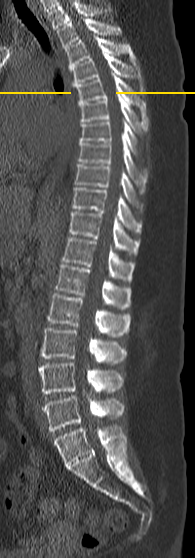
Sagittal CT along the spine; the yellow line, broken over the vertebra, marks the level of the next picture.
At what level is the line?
The line runs through the body of T5.
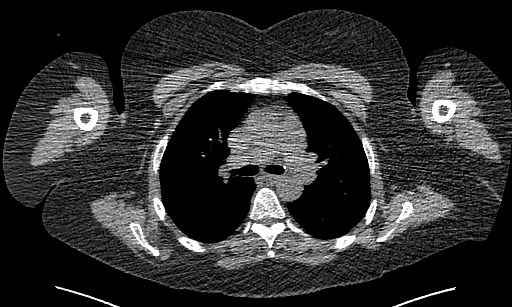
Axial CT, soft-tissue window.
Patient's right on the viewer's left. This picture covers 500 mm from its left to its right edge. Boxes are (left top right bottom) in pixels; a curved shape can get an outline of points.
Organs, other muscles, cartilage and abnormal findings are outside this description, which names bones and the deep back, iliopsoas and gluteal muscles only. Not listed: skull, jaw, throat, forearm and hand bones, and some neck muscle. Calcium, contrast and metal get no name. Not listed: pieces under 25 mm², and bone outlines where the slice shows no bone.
[{"structure": "T5 vertebra", "location": "(251 188 283 218) and (253 226 282 246)"}, {"structure": "part of T6", "location": "(253 224 264 228) and (273 223 281 228)"}, {"structure": "left 2nd rib", "location": "(297 86 325 100)"}, {"structure": "left 3rd rib", "location": "(363 138 374 172)"}, {"structure": "left 4th rib", "location": "(366 201 376 223)"}, {"structure": "left 5th rib", "location": "(335 237 354 248)"}, {"structure": "left 6th rib", "location": "(287 221 308 239)"}, {"structure": "right 2nd rib", "location": "(204 83 219 91)"}, {"structure": "right 3rd rib", "location": "(154 136 166 172)"}, {"structure": "right 4th rib", "location": "(154 198 163 219)"}, {"structure": "right 5th rib", "location": "(180 238 203 251)"}, {"structure": "sternum", "location": "(245 78 278 92)"}, {"structure": "left humerus", "location": "(432 99 455 122)"}, {"structure": "right humerus", "location": "(73 107 98 130)"}, {"structure": "left scapula", "location": "(397 202 412 222) and (377 229 392 240)"}, {"structure": "right scapula", "location": "(130 223 158 254)"}, {"structure": "left deep back muscles", "location": "(275 233 305 254)"}, {"structure": "right deep back muscles", "location": "(234 235 265 254)"}]